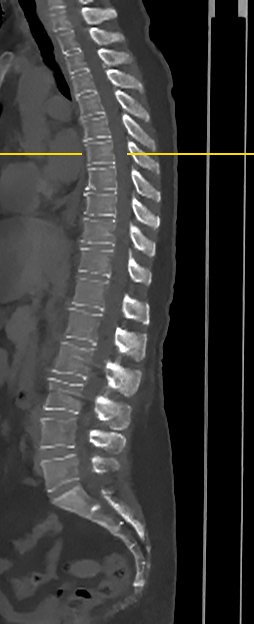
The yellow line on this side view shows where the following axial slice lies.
Level: T7.
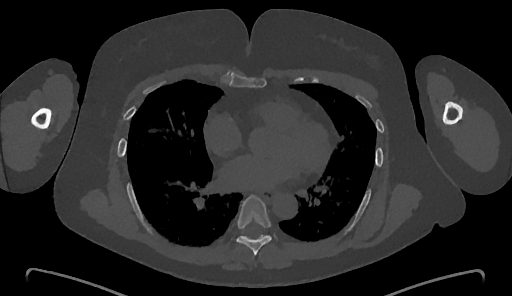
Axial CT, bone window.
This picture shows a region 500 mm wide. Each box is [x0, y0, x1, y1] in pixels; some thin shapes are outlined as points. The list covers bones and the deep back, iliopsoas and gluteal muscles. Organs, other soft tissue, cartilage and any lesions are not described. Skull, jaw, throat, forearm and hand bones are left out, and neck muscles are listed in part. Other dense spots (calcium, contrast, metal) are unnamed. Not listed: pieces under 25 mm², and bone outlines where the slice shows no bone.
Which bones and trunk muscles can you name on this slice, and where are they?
Anatomy:
T7 vertebra: [237, 196, 270, 229] and [237, 236, 271, 255]
Left 4th rib: [355, 96, 371, 107]
Left 5th rib: [375, 119, 384, 132]
Left 6th rib: [375, 148, 382, 165]
Left 7th rib: [346, 188, 370, 232]
Right 4th rib: [143, 80, 165, 93]
Right 5th rib: [123, 106, 136, 119]
Right 6th rib: [118, 139, 126, 156]
Right 7th rib: [126, 183, 151, 233]
Sternum: [229, 73, 266, 87]
Left humerus: [442, 101, 463, 124]
Right humerus: [30, 107, 51, 129]
Left deep back muscles: [260, 243, 302, 265]
Right deep back muscles: [215, 245, 251, 265]